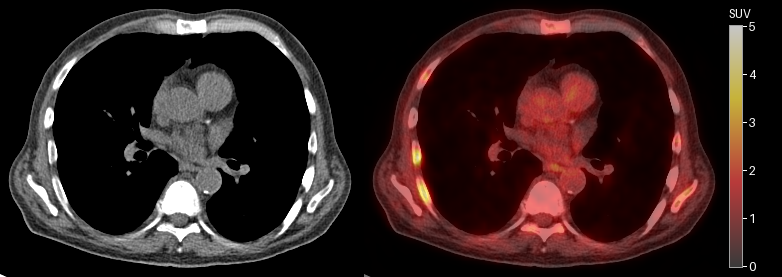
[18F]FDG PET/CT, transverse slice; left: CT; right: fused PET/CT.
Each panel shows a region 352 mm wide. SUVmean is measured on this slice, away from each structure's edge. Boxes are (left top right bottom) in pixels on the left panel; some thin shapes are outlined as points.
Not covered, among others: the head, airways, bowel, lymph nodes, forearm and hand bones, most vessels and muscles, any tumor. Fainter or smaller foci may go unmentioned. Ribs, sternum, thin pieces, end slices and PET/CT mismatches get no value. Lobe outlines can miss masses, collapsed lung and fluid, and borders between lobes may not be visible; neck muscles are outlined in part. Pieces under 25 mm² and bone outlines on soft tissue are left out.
Chest.
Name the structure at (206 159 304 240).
Left lower lobe, SUVmean about 0.4.
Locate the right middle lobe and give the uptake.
At (54 59 162 143); SUVmean about 0.4.
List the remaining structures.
Left scapula: (308 182 332 211)
Sternum: (176 20 206 33)
Right lower lobe: (55 134 176 233); SUVmean about 0.4
Vertebra: (163 181 198 215) and (157 225 199 240); SUVmean about 1.5
Right deep back muscles: (139 233 174 250); SUVmean about 0.9
Left atrium: (169 130 205 158); SUVmean about 1.4
Right scapula: (28 176 56 214)
Left ribs: (274 44 287 55) and (305 90 315 113) and (308 133 316 153) and (302 168 313 192) and (276 201 299 237) and (199 218 215 236)
Right atrium: (151 79 167 112); SUVmean about 1.0
Main pulmonary artery: (199 71 231 109); SUVmean about 1.7
Aorta: (165 87 199 121) and (195 167 222 193); SUVmean about 1.7
Left upper lobe: (192 33 308 166); SUVmean about 0.3
Right ribs: (54 61 73 89) and (45 108 53 127) and (48 142 56 163) and (52 177 73 218) and (142 209 161 231)
Left deep back muscles: (185 234 221 253); SUVmean about 1.0
Right upper lobe: (83 33 199 75); SUVmean about 0.3